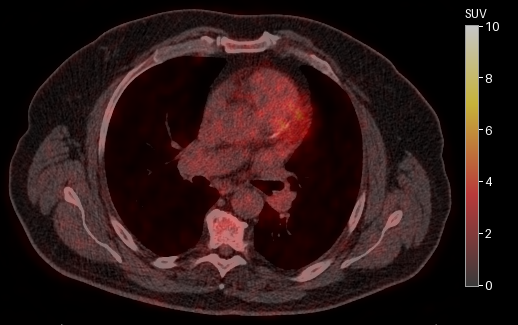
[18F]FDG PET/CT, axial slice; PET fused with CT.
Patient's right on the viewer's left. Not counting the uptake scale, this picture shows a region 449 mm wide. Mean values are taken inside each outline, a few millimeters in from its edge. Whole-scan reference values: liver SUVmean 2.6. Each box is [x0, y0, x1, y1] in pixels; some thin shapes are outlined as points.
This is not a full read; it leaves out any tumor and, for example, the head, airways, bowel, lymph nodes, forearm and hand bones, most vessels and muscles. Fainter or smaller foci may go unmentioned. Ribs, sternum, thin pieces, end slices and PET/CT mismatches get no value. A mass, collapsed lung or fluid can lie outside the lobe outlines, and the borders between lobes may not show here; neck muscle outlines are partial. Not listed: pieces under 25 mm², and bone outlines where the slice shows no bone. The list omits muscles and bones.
Thoracic level.
Left lower lobe [254, 205, 338, 269]: SUVmean about 0.7, well below the liver. Right lower lobe, [147, 187, 218, 255], SUVmean about 0.7, well below the liver. Left upper lobe, [287, 67, 361, 233], SUVmean about 0.6, well below the liver. Right upper lobe, [105, 57, 221, 244], SUVmean about 0.5, well below the liver. The right atrium is at [204, 94, 220, 118]. Right ventricle, [222, 70, 300, 126], SUVmean about 2.3, similar to the liver. Aorta, [211, 111, 255, 141] and [231, 188, 263, 218], SUVmean about 1.8, below the liver. Pulmonary artery, [184, 153, 238, 175] and [282, 194, 292, 209], SUVmean about 1.9, below the liver.